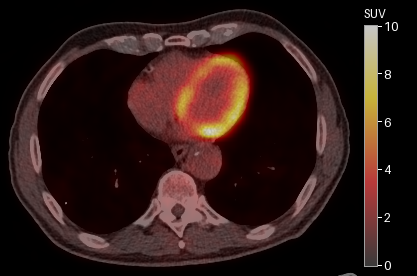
18F-FDG PET/CT, axial view; fused image.
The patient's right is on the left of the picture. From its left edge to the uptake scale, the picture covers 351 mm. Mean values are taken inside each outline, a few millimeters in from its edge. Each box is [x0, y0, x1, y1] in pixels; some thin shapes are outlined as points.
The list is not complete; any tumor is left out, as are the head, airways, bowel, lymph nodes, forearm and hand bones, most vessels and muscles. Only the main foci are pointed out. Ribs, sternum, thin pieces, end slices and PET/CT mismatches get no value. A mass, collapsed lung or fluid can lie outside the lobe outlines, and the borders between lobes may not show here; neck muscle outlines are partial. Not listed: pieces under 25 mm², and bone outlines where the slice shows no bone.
Chest.
[{"structure": "left lower lobe", "location": "[207, 69, 315, 223]", "uptake": "SUVmean 0.5"}, {"structure": "right lower lobe", "location": "[39, 104, 173, 233]", "uptake": "SUVmean 0.4"}, {"structure": "right middle lobe", "location": "[40, 51, 152, 110]", "uptake": "SUVmean 0.3"}, {"structure": "left upper lobe", "location": "[210, 34, 301, 100]", "uptake": "SUVmean 0.3"}, {"structure": "myocardium", "location": "outline 219,55 232,55 249,67 252,97 246,113 232,130 210,136 205,131 226,123 244,96 244,75 235,63 214,65 187,101 182,114 177,104 194,75", "uptake": "SUVmean 5.7"}, {"structure": "left atrium", "location": "[179, 115, 202, 134]"}, {"structure": "right atrium", "location": "[125, 80, 176, 133]", "uptake": "SUVmean 1.8"}, {"structure": "left ventricle", "location": "[183, 63, 244, 130]", "uptake": "SUVmean 3.3"}, {"structure": "right ventricle", "location": "[150, 52, 218, 103]", "uptake": "SUVmean 2.0"}, {"structure": "aorta", "location": "[187, 143, 221, 179]", "uptake": "SUVmean 1.6"}, {"structure": "left deep back muscles", "location": "[185, 226, 236, 250]", "uptake": "SUVmean 0.8"}, {"structure": "right deep back muscles", "location": "[123, 228, 175, 251]", "uptake": "SUVmean 0.7"}, {"structure": "sternum", "location": "[164, 36, 189, 45]"}, {"structure": "vertebrae (parts of two levels)", "location": "[157, 171, 207, 227] and [165, 218, 193, 236]", "uptake": "SUVmean 1.7"}, {"structure": "right ribs", "location": "outline 59,63 64,64 64,68 50,84 44,96 37,97 43,81 53,70 53,67 and [31, 134, 41, 170] and [42, 192, 62, 222] and [134, 200, 159, 225] and [79, 232, 107, 247]"}, {"structure": "left ribs", "location": "outline 284,44 295,47 303,54 315,72 315,77 308,76 304,67 297,62 and [317, 115, 326, 151] and outline 311,175 315,177 315,185 303,207 294,214 297,210 297,198 and outline 200,197 212,210 229,222 225,224 214,223 198,208 197,203 and [247, 224, 275, 239]"}]